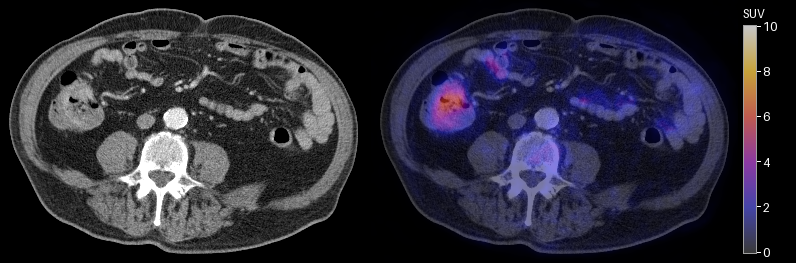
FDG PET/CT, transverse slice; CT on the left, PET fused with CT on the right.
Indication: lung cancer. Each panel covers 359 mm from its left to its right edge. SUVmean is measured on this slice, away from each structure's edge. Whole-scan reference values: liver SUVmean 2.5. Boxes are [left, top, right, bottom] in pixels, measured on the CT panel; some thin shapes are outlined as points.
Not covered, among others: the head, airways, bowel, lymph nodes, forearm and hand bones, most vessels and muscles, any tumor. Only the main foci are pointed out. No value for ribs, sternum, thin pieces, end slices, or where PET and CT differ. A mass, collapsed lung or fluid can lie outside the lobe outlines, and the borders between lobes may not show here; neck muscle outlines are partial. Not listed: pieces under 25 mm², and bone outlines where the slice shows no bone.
Abdomen.
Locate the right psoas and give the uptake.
At [100, 132, 136, 173]; SUVmean 0.8.
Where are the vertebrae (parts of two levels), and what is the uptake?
Outline 160,132 170,133 173,137 178,137 178,139 184,144 184,146 186,147 186,152 187,153 186,168 184,169 184,171 186,172 187,176 191,180 196,181 197,183 199,183 201,185 191,186 186,191 184,189 183,191 180,191 179,189 175,188 168,189 166,193 163,195 163,199 161,200 161,208 159,209 159,223 158,225 156,225 154,223 154,220 156,219 156,207 157,206 157,195 156,192 150,186 145,186 144,188 139,190 141,192 141,196 139,197 140,183 137,182 133,183 132,185 130,185 129,183 120,179 120,177 126,177 127,175 130,175 133,173 134,170 137,168 137,166 139,165 140,158 142,157 142,150 144,149 145,143 150,138 155,137 156,135 158,135 and [142, 187, 149, 196] and [170, 189, 179, 197]; SUVmean 1.8.
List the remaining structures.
Left psoas: [194, 143, 226, 183]; SUVmean 0.8
Aorta: [164, 107, 187, 128]; SUVmean 1.5, below the liver
Left deep back muscles: [165, 194, 227, 239]; SUVmean 0.6
Right deep back muscles: [91, 187, 152, 233]; SUVmean 0.6
Inferior vena cava: [137, 113, 155, 128]
There is also increased uptake at [65, 88, 93, 119] (peak SUV 6.1 in this picture), outside the named organs.